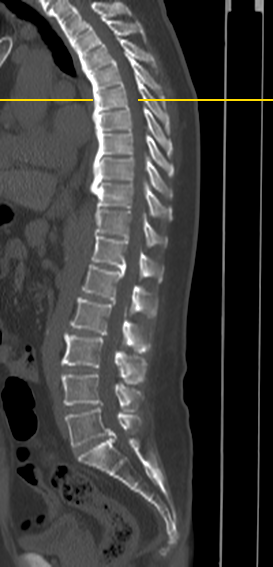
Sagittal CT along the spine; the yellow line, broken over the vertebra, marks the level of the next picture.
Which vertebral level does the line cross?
The line crosses the T6 vertebral body.
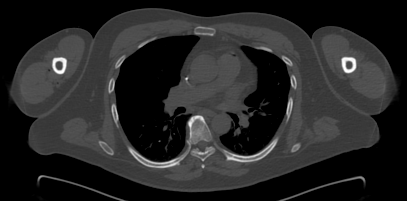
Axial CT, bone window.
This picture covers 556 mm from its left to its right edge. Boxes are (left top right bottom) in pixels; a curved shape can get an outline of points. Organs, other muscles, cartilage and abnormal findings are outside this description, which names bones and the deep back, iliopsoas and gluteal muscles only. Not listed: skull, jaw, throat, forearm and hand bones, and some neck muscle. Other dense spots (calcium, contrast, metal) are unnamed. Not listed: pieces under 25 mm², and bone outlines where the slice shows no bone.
T6 vertebra at (189 118 211 143) and (190 148 215 160). The left 3rd rib is at (256 47 272 51). The left 4th rib is at (283 56 291 66). Left 5th rib at (290 75 296 89). Left 6th rib: (286 98 291 123). Left 7th rib at outline 277,138 270,151 262,158 252,161 228,160 215,145 215,143 219,148 233,154 249,156 261,152. The right 3rd rib is at (138 37 155 48). Right 4th rib: (115 56 124 68). Right 5th rib at (108 79 114 93). The right 6th rib is at (112 104 118 127). Right 7th rib at outline 187,141 191,146 178,164 163,168 143,164 128,148 144,159 161,163 181,156 188,147. The sternum is at (194 26 215 35). The left humerus is at (341 56 356 73). The right humerus is at (52 56 66 74). Left scapula: (291 143 299 151). The right scapula is at (99 141 113 154). The left deep back muscles are at (207 154 231 168). Right deep back muscles: (178 158 199 171).